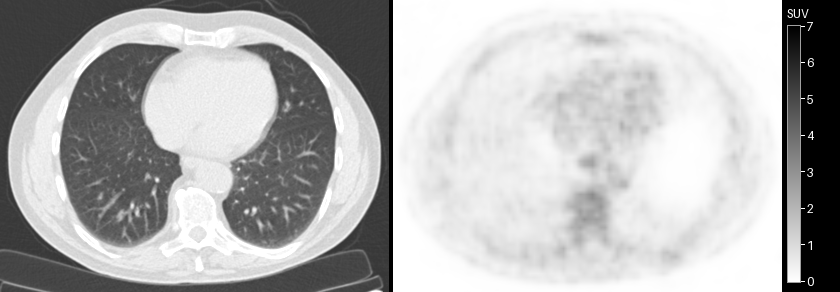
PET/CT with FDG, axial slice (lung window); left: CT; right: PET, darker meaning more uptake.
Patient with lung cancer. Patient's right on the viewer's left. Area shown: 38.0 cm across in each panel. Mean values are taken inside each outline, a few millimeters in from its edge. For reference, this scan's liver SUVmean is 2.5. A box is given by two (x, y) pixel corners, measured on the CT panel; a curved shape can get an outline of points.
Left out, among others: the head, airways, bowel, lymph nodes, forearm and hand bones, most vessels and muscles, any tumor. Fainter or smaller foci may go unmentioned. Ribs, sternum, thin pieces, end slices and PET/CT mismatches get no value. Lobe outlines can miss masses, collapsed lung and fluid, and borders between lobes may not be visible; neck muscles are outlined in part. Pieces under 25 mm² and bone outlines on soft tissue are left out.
Chest.
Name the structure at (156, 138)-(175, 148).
IVC.
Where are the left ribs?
At (312, 63)-(329, 87) and (335, 109)-(343, 133) and (335, 149)-(341, 170) and (318, 189)-(331, 221) and outline (219, 221) (236, 239) (255, 248) (272, 251) (295, 243) (298, 245) (291, 253) (281, 257) (233, 249) (217, 231).
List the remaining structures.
Lower lobe of the left lung: (222, 121)-(335, 248); mean SUV 0.3, well below the liver
Lower lobe of the right lung: (61, 114)-(181, 248); mean SUV 0.6, well below the liver
Left ventricle: (204, 68)-(267, 144); mean SUV 1.4, below the liver
Right ventricle: (168, 57)-(238, 114); mean SUV 1.2, below the liver
Sternum: (184, 30)-(216, 45)
Right ribs: (74, 51)-(100, 77) and (58, 98)-(66, 120) and (53, 134)-(60, 154) and (56, 177)-(66, 200) and (76, 226)-(120, 257)
Aorta: (196, 161)-(232, 193); mean SUV 1.4, below the liver
Middle lobe of the right lung: (64, 43)-(178, 127); mean SUV 0.4, well below the liver
Left paraspinal muscles: (204, 251)-(247, 268); mean SUV 0.8
Left atrium: (191, 126)-(229, 151); mean SUV 1.3, below the liver
Upper lobe of the left lung: (239, 43)-(334, 136); mean SUV 0.3, well below the liver
Right paraspinal muscles: (141, 251)-(192, 270); mean SUV 1.0
Heart muscle: outline (242, 60) (260, 60) (269, 68) (275, 80) (277, 99) (274, 114) (263, 133) (252, 144) (231, 148) (231, 143) (249, 134) (264, 114) (268, 99) (264, 74) (257, 67) (241, 68) (203, 122) (199, 120) (199, 111) (225, 72); mean SUV 0.9, well below the liver
Vertebrae (parts of two levels): (161, 188)-(230, 256) and (196, 257)-(201, 270); mean SUV 2.3
Right atrium: (144, 83)-(197, 147); mean SUV 1.1, below the liver